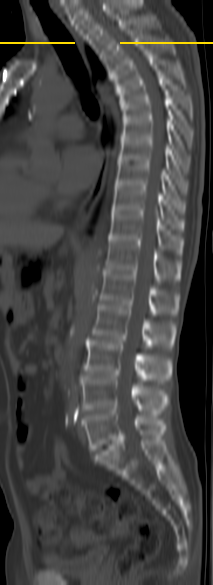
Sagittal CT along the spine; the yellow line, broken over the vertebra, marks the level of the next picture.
The line runs through the body of T2.
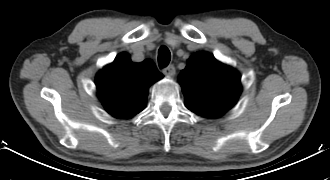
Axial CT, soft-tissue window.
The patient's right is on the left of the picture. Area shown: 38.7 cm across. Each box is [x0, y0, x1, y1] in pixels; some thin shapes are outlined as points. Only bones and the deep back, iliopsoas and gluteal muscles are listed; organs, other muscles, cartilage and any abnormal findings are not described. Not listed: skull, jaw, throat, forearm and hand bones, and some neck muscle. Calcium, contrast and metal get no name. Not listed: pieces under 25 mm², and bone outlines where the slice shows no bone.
Structures:
T2 vertebra: [152, 79, 179, 103]
Part of T3: outline 157,104 165,119 174,104 192,121 190,124 180,120 173,124 168,135 167,150 164,131 158,124 137,124
Left 1st rib: [214, 51, 234, 65]
Left 2nd rib: [241, 73, 251, 87]
Left 3rd rib: [230, 100, 245, 118] and [179, 101, 192, 117]
Right 1st rib: [97, 53, 114, 66]
Right 2nd rib: [85, 81, 95, 95]
Right 3rd rib: [95, 109, 114, 123] and [142, 102, 151, 114]
Left clavicle: [183, 26, 207, 43]
Right clavicle: [122, 26, 146, 43]
Left scapula: outline 286,92 290,95 289,102 277,109 272,121 262,132 262,140 268,145 264,149 254,151 245,137 230,137 230,142 227,138 219,143 219,139 233,129 237,131 259,127 270,113 273,98
Right scapula: outline 44,86 58,92 63,110 70,117 102,128 110,135 112,143 102,132 87,128 71,129 76,141 74,146 61,143 64,130 54,115 53,105 41,96
Left deep back muscles: [172, 123, 197, 145]
Right deep back muscles: [135, 125, 162, 144]